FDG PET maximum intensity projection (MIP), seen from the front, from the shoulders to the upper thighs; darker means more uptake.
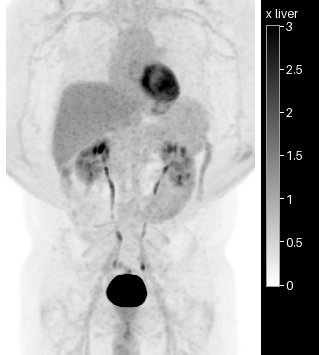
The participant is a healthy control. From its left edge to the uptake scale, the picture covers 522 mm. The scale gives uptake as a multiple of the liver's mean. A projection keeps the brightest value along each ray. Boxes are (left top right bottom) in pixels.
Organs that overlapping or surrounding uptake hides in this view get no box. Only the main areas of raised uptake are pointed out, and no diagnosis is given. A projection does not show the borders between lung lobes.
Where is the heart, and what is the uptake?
At (106 54 180 105); peak over 3 x liver, where the scale ends.
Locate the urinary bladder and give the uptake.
At (105 273 147 308); peak over 3 x liver, where the scale ends.
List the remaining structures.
Liver: (49 81 151 176); projected value about 1.2 x the liver's mean
Right kidney: (70 134 113 186); peak over 3 x liver, where the scale ends
Left kidney: (155 134 197 189); peak uptake 2.4 times the liver's mean